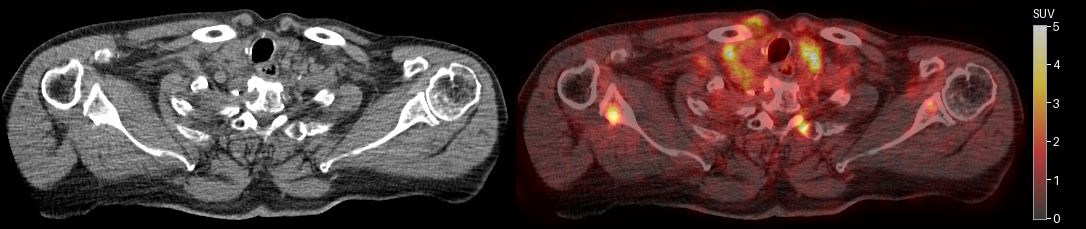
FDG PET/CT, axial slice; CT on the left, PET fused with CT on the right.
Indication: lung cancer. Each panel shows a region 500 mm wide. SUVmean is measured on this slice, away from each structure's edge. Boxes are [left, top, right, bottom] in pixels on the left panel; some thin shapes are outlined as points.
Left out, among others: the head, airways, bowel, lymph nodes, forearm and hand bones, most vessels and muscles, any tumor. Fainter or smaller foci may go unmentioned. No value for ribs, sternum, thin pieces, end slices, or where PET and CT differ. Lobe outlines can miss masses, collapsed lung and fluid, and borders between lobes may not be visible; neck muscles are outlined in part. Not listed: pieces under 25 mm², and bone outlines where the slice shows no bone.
Level of the thoracic inlet.
The left lobe of the thyroid is at [264, 30, 285, 47]. The right lobe of the thyroid is at [245, 30, 263, 51]. The left paraspinal muscles are at [268, 134, 296, 165], mean SUV 0.8. The right paraspinal muscles are at [223, 131, 254, 168], mean SUV 0.9. Left clavicle, [304, 28, 345, 45], mean SUV 0.8. The right clavicle is at [191, 25, 236, 41], mean SUV 1.2. The left humerus is at [425, 63, 479, 120], mean SUV 0.4. Right humerus [42, 59, 87, 109]: mean SUV 0.4. Left scapula, outline 417,91 424,92 437,123 418,121 370,151 341,157 326,170 321,168 327,160 363,147 390,131 404,102 and [404, 57, 426, 77], mean SUV 1.2. Right scapula outline 94,84 99,85 113,104 132,137 145,146 180,152 192,168 189,169 177,157 146,152 112,126 96,124 83,110 83,100 and [97, 50, 110, 58]: mean SUV 2.0. The vertebrae (parts of three levels) are at [249, 77, 264, 89] and [245, 83, 283, 112] and [230, 113, 255, 129] and [273, 116, 286, 122] and [264, 123, 281, 141] and [285, 123, 304, 139], mean SUV 1.1. Right ribs at [192, 78, 207, 91] and [172, 98, 191, 114] and [223, 107, 239, 115] and [178, 126, 208, 139]. The left ribs are at [314, 91, 333, 105] and [300, 123, 327, 135].
There is a focus of increased uptake in the lower neck, right of the midline, next to the right clavicle (peak above the display maximum of SUV 5), at [208, 46, 217, 59]. Focal uptake in the lower neck, left of the midline, at [286, 46, 302, 68]: peak above the display maximum of SUV 5. A focus of increased uptake lies in the lower neck, left of the midline, next to the spine, at [283, 122, 290, 129]; SUV up to 4.4 here. Uptake next to a vertebra can come from degenerative change or muscle, though infection, inflammation or a tumor can look alike.